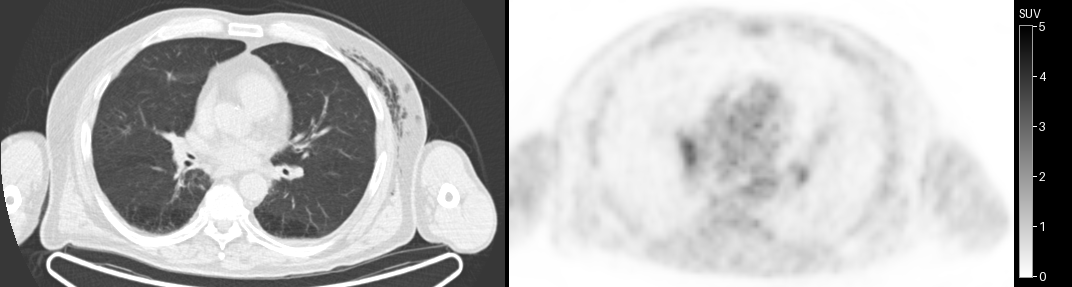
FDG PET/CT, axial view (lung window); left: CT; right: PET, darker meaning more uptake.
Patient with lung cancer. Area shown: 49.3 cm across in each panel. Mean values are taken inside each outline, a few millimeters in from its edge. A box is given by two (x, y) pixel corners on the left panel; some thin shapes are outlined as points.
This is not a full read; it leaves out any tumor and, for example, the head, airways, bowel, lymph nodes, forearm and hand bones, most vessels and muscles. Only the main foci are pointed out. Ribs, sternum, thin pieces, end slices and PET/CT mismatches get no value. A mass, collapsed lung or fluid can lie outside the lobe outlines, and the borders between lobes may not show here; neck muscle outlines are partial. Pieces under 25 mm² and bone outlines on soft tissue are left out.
The slice passes through the chest.
On this slice:
Lower lobe of the left lung: (254, 150)-(374, 241) and (271, 157)-(280, 164); mean SUV 0.4
Lower lobe of the right lung: (94, 153)-(211, 235); mean SUV 0.4
Middle lobe of the right lung: (92, 74)-(197, 155); mean SUV 0.3
Upper lobe of the left lung: (251, 42)-(376, 167); mean SUV 0.3
Upper lobe of the right lung: (120, 37)-(245, 95); mean SUV 0.3
Left atrium: (211, 136)-(265, 166); mean SUV 1.4
Right atrium: (195, 88)-(214, 119); mean SUV 1.1
Aorta: (214, 102)-(247, 132) and (240, 173)-(267, 201); mean SUV 1.6
Right ventricular outflow tract where it becomes the main pulmonary artery: (237, 74)-(277, 116); mean SUV 1.3
Left paraspinal muscles: (228, 241)-(273, 263); mean SUV 0.7
Right paraspinal muscles: (174, 237)-(216, 260); mean SUV 0.9
Left humerus: (438, 183)-(458, 207); mean SUV 0.6
Right humerus: (4, 185)-(20, 212); mean SUV 1.1
Sternum: (227, 23)-(262, 36)
Vertebrae (parts of two levels): (235, 194)-(243, 213) and (215, 213)-(233, 218) and (206, 224)-(216, 232) and (229, 224)-(239, 233) and (206, 231)-(239, 247)
Right ribs: (144, 28)-(163, 44) and (94, 76)-(110, 98) and (81, 125)-(90, 159) and outline (101, 205) (127, 231) (151, 239) (181, 231) (197, 219) (201, 210) (206, 222) (192, 236) (182, 240) (162, 245) (141, 244) (124, 235) (107, 218)
Left ribs: (321, 42)-(344, 59) and (368, 88)-(382, 119) and (369, 153)-(385, 196) and outline (246, 214) (253, 227) (284, 247) (327, 246) (307, 255) (292, 255) (264, 246) (242, 227) (240, 221)